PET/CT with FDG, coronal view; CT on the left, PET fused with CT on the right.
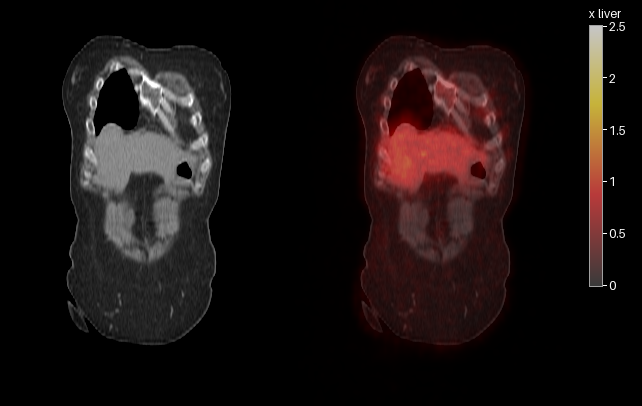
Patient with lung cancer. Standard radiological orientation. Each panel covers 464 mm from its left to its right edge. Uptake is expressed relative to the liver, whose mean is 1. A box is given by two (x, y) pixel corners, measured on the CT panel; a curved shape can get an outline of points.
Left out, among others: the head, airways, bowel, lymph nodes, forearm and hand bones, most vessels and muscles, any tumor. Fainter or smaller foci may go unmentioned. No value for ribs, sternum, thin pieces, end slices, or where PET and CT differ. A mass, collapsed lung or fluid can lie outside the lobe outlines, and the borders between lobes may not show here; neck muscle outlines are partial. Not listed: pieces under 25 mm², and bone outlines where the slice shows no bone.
The plane lies in the front part of the trunk.
[{"structure": "liver", "location": "(94, 125)-(184, 190)", "uptake": "here 0.9 times the whole liver's mean"}, {"structure": "middle lobe of the right lung", "location": "(94, 87)-(137, 130)", "uptake": "about 0.3 x liver"}, {"structure": "upper lobe of the right lung", "location": "(104, 72)-(132, 86)"}, {"structure": "stomach with its contents", "location": "(176, 159)-(194, 180)", "uptake": "about 0.4 x liver"}, {"structure": "sternum", "location": "(140, 72)-(162, 115)"}, {"structure": "right ribs", "location": "(111, 62)-(118, 71) and (97, 78)-(102, 90) and (90, 97)-(96, 108) and (86, 122)-(94, 133) and (86, 147)-(91, 155)"}, {"structure": "left ribs", "location": "(191, 97)-(192, 102) and (193, 116)-(200, 124) and (202, 137)-(206, 143)"}]